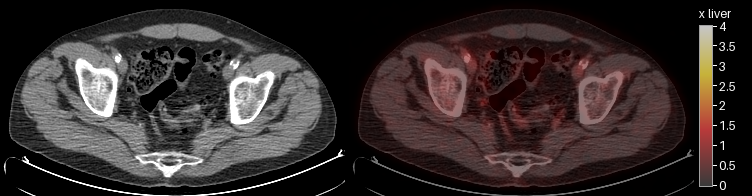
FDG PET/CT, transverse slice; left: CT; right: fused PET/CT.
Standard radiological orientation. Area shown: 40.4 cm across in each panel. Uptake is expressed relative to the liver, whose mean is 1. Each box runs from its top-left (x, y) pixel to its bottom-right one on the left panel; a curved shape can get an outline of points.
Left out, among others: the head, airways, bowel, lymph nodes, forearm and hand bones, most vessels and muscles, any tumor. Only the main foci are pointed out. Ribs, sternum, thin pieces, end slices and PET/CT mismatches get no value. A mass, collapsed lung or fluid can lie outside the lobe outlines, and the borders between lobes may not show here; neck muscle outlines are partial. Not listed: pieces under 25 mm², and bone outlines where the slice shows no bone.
The slice passes through the pelvis.
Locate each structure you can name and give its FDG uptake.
Structures:
- Left external iliac or femoral artery: (230, 59) to (239, 68)
- Right external iliac or femoral artery: (112, 51) to (120, 62)
- Left external iliac or femoral vein: (222, 65) to (233, 80)
- Right external iliac or femoral vein: (118, 60) to (127, 74)
- Left gluteus maximus: (200, 132) to (301, 174); mean uptake 0.2 times the liver's
- Right gluteus maximus: (36, 117) to (137, 171); mean uptake 0.3 times the liver's
- Left gluteus medius: (251, 86) to (317, 133); mean uptake 0.3 times the liver's
- Right gluteus medius: (23, 75) to (65, 118); mean uptake 0.3 times the liver's
- Left gluteus minimus: outline (289, 77) (293, 79) (294, 86) (284, 104) (266, 121) (254, 125) (254, 121) (280, 85); mean uptake 0.2 times the liver's
- Right gluteus minimus: outline (57, 65) (86, 105) (88, 112) (73, 106) (59, 89) (51, 74) (53, 67); mean uptake 0.3 times the liver's
- Left iliopsoas: (239, 55) to (288, 74); mean uptake 0.2 times the liver's
- Right iliopsoas: (64, 44) to (113, 69); mean uptake 0.3 times the liver's
- Left ilium and acetabulum: (230, 71) to (273, 124); mean uptake 0.4 times the liver's
- Right ilium and acetabulum: (75, 59) to (116, 116); mean uptake 0.5 times the liver's
- Sacrum: (136, 153) to (201, 176); mean uptake 0.2 times the liver's